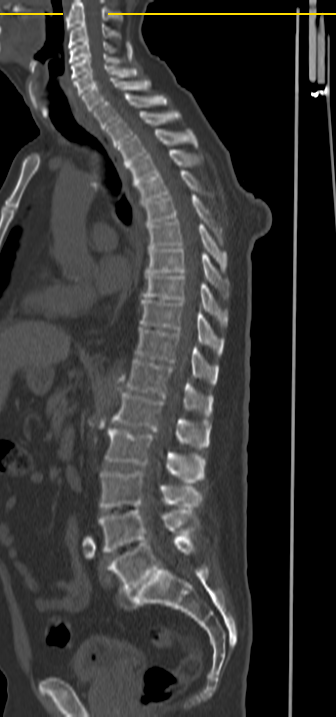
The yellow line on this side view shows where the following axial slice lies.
The line crosses the C2 vertebral body.
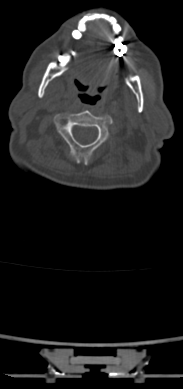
CT, axial slice, bone window.
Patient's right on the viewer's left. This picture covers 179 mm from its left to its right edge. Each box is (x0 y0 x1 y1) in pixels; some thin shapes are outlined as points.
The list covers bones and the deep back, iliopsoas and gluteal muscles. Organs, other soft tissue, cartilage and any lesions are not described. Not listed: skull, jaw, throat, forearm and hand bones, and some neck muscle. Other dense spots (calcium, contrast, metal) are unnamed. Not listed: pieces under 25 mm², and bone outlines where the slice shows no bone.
| Structure | Location |
|---|---|
| C2 | (53 111 112 163) |